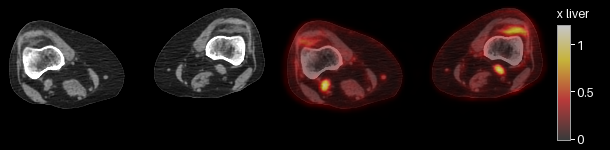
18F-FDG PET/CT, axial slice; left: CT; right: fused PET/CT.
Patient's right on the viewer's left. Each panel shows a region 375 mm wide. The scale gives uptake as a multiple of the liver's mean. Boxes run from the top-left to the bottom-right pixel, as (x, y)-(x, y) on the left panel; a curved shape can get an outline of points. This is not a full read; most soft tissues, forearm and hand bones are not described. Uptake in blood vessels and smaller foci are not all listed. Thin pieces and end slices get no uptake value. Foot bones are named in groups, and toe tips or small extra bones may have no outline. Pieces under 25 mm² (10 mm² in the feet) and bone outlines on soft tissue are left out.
Knee region.
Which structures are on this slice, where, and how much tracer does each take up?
| Structure | Location | Uptake |
|---|---|---|
| left femur | (205, 36)-(244, 65) | mean uptake 0.1 times the liver's |
| right femur | (23, 45)-(64, 78) | mean uptake 0.1 times the liver's |